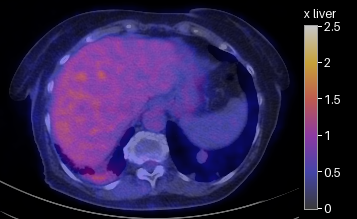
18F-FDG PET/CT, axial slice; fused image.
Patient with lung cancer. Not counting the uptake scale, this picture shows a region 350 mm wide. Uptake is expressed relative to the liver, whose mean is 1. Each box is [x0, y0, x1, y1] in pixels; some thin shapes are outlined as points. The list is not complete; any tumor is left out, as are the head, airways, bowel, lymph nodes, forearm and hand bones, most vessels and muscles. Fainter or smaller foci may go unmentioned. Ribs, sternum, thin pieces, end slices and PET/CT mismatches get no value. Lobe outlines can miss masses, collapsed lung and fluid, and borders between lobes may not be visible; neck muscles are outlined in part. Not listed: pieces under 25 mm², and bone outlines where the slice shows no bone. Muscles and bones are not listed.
Lower chest and upper abdomen.
Structures:
Liver: [50, 38, 187, 163]; mean uptake on this slice 1.0 times the whole liver's mean
Left lower lobe: outline 169,122 177,125 184,142 191,147 192,160 206,170 217,169 214,159 221,162 221,152 229,152 234,144 236,152 243,151 241,136 244,129 248,128 253,136 246,154 236,167 218,177 217,171 212,172 207,181 203,181 194,172 181,172 176,165 167,141 and [239, 65, 256, 101] and [210, 47, 233, 59] and [249, 105, 257, 121]; mean uptake 0.3 times the liver's
Left upper lobe: [222, 51, 232, 57]
Spleen: [183, 99, 242, 141]; mean uptake 0.5 times the liver's
Stomach: [169, 69, 197, 112]
Aorta: [143, 110, 165, 131]; mean uptake 0.7 times the liver's
Inferior vena cava: [120, 106, 134, 118]